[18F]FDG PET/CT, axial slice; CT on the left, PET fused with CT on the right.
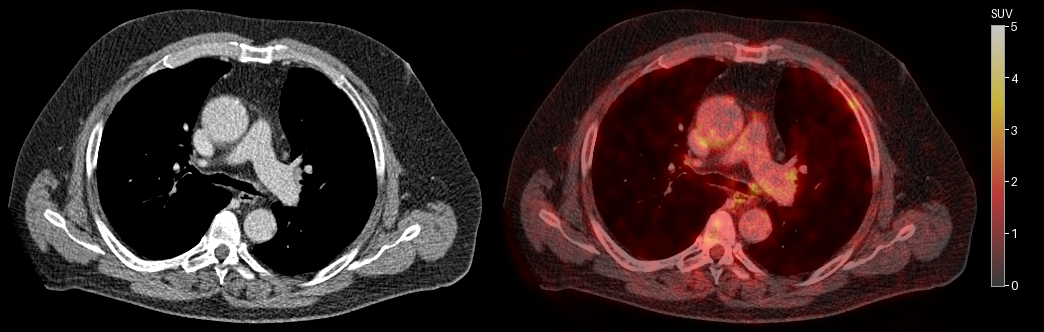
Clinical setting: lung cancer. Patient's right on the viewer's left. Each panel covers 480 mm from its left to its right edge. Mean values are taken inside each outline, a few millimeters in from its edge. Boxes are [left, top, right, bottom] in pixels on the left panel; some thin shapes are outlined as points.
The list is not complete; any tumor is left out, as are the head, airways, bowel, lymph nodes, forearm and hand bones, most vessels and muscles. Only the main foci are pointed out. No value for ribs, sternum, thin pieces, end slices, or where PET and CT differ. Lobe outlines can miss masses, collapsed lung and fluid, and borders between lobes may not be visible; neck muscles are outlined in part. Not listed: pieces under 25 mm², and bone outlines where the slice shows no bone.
The slice passes through the chest.
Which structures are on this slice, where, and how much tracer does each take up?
| Structure | Location | Uptake |
|---|---|---|
| lower lobe of the left lung | [254, 203, 353, 275] | mean SUV 0.5 |
| lower lobe of the right lung | outline 217,188 227,194 226,205 216,211 199,241 190,249 161,259 148,258 134,249 164,239 179,223 207,206 | mean SUV 0.6 |
| upper lobe of the left lung | [280, 68, 375, 236] | mean SUV 0.6 |
| upper lobe of the right lung | [97, 59, 230, 247] | mean SUV 0.5 |
| aorta | [202, 97, 247, 141] and [243, 208, 276, 242] | mean SUV 1.5 |
| pulmonary artery | outline 260,119 269,125 273,155 295,183 298,196 290,204 282,201 262,181 250,159 223,161 223,157 | mean SUV 1.7 |
| left paraspinal muscles | [227, 271, 267, 298] | mean SUV 0.9 |
| right paraspinal muscles | [171, 268, 215, 292] | mean SUV 1.1 |
| left scapula | outline 415,224 419,226 419,231 412,238 401,240 391,248 386,248 369,262 357,267 349,267 356,261 373,257 387,242 394,244 407,228 | - |
| right scapula | outline 46,210 60,215 66,229 73,237 95,245 100,251 83,245 72,238 63,228 48,220 44,215 | - |
| sternum | [240, 44, 273, 62] | - |
| vertebrae (parts of two levels) | [213, 213, 239, 244] and outline 210,237 222,240 213,248 216,261 208,262 195,270 185,270 183,265 188,260 207,252 and [225, 242, 238, 262] and [216, 266, 227, 281] and [239, 266, 252, 278] | - |
| right ribs | [146, 57, 167, 73] and [86, 125, 101, 178] and outline 99,220 125,250 145,262 181,256 204,237 205,248 182,264 158,270 137,270 114,253 100,232 | - |
| left ribs | outline 342,76 372,117 383,153 383,176 376,173 373,146 359,109 344,89 335,84 335,80 and [238, 244, 269, 276] and outline 354,250 352,258 329,278 315,284 302,284 310,282 320,271 337,260 349,256 | - |